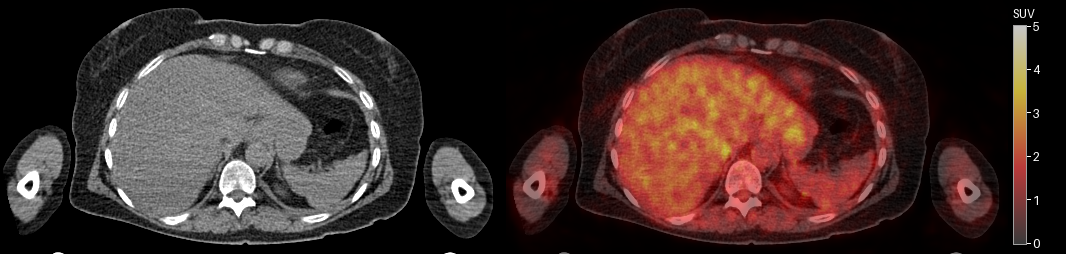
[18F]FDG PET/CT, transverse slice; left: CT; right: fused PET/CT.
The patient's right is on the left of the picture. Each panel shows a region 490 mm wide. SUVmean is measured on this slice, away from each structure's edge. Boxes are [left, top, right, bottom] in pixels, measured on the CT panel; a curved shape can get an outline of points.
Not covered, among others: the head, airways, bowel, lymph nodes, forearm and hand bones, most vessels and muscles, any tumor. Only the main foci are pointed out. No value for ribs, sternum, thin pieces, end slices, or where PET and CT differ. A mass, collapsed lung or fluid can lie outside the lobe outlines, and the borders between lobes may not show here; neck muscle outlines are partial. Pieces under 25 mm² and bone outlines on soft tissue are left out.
Abdomen.
The liver is at [112, 55, 293, 212], SUVmean 2.3. Spleen, [283, 152, 365, 209], SUVmean 1.5. The stomach is at [260, 110, 311, 161], SUVmean 2.2. Right ventricle: [272, 69, 305, 88]. The aorta is at [244, 142, 271, 168], SUVmean 1.5. Left deep back muscles [243, 209, 293, 229]: SUVmean 1.2. Right deep back muscles, [192, 210, 234, 231], SUVmean 1.3. Left humerus [452, 179, 473, 203]: SUVmean 0.7. Right humerus, [17, 170, 38, 198], SUVmean 0.7. Vertebra, [218, 161, 254, 214], SUVmean 1.7. Right ribs at [138, 56, 160, 78] and [117, 90, 126, 108] and [109, 119, 116, 137] and [106, 150, 111, 168] and [118, 190, 133, 206] and [164, 215, 188, 223]. The left ribs are at [335, 67, 353, 83] and [360, 92, 371, 108] and [371, 121, 377, 137] and [372, 149, 379, 168] and [352, 184, 365, 201] and [303, 215, 327, 221].